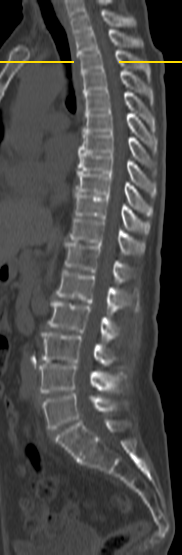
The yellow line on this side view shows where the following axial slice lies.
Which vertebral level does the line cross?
The line crosses the T3 vertebral body.
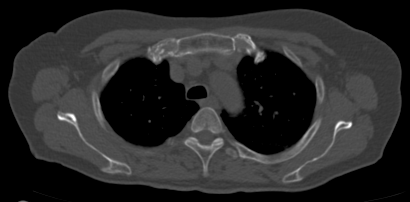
Transverse CT slice, bone window.
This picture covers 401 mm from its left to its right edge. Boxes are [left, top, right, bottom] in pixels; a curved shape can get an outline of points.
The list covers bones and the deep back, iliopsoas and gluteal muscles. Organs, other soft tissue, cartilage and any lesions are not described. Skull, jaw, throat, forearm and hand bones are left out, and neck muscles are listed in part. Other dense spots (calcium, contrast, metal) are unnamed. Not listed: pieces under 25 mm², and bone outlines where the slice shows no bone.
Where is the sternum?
At [176, 32, 234, 55].
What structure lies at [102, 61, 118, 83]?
Right rib 2.
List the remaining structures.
Right paraspinal muscles: [166, 150, 199, 170]
Part of T4: [226, 148, 236, 157]
Right rib 1: [148, 41, 165, 61]
Left rib 2: [283, 48, 301, 66]
Left paraspinal muscles: [211, 151, 241, 173]
Left rib 4: outline 319,119 318,127 307,144 293,157 276,163 242,157 230,142 276,159 292,150
Left rib 3: [316, 77, 322, 103]
Right rib 3: [92, 91, 104, 127]
Left rib 1: [246, 41, 264, 61]
T3: [191, 107, 221, 132] and outline 188,138 195,138 202,145 222,141 222,146 208,159 205,175 199,154 183,143
Left scapula: outline 339,120 350,121 351,126 338,131 330,148 300,170 300,179 284,181 286,174 320,155 327,148 332,139 334,126
Right scapula: outline 59,112 73,113 84,138 102,153 124,162 130,172 103,170 106,160 85,143 72,124 58,118